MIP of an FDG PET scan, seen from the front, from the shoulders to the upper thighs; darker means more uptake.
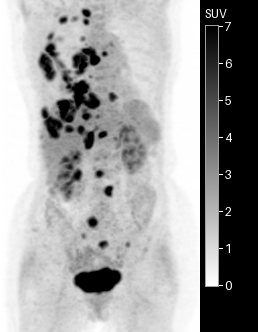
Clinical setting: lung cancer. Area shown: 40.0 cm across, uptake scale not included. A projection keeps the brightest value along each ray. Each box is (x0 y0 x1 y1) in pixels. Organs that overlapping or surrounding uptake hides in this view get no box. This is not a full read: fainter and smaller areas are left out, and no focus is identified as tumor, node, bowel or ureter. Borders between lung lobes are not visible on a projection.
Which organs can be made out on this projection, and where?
The spleen is at (119 98 161 147), projected value about SUV 2.4. The left kidney is at (115 122 150 177), peak SUV 5.1 in this picture. Right kidney (52 142 89 204): peak above SUV 7, the top of the scale. Urinary bladder, (71 264 121 295), peak above SUV 7, the top of the scale.
An area of increased uptake lies in the chest, near the midline, covering (73 45 101 76); peak above SUV 7, the top of the scale. An area of increased uptake lies in the chest, right of the midline, covering (55 73 101 123); peak above SUV 7, the top of the scale. There is a focus of increased uptake over the spine (peak above SUV 7, the top of the scale), at (82 125 98 150). There is a focus of increased uptake over the spine (peak above SUV 7, the top of the scale), at (102 185 113 197). Focal uptake in the lower neck or upper chest, right of the midline, at (80 8 91 18): peak above SUV 7, the top of the scale. Increased uptake in the chest, right of the midline covers (37 52 56 81) (peak above SUV 7, the top of the scale).
Further areas of uptake project over the abdomen or pelvis at (42 115 62 134), (40 107 49 119), (63 124 74 132) and (98 130 107 139); brightest of these: peak above SUV 7, the top of the scale.